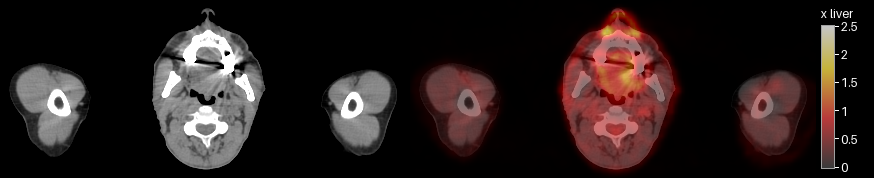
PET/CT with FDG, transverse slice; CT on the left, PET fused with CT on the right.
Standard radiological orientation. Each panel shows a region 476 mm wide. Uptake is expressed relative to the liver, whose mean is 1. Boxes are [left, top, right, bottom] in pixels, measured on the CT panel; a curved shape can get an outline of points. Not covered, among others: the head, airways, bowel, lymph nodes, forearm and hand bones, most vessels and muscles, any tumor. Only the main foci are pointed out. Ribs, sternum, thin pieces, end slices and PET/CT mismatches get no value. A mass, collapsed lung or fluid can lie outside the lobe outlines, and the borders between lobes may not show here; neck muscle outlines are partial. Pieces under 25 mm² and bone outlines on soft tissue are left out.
Level of the upper cervical spine.
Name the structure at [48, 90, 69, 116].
Right humerus, about 0.2 x liver.
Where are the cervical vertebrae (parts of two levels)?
At [200, 106, 210, 111] and [184, 112, 227, 146].
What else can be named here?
Left humerus: [341, 92, 362, 118]; about 0.4 x liver
There is a focus of increased uptake at the level of the upper neck, over 4 cm in front of the spine, near the midline (up to 1.9 x liver), at [192, 27, 202, 35]. A focus of increased uptake lies at the level of the upper neck, over 4 cm in front of the spine, at [220, 29, 228, 34]; up to 1.6 x liver. Focal uptake at the level of the upper neck, left of the midline, in front of the spine, at [211, 70, 219, 83]: up to 1.6 x liver.